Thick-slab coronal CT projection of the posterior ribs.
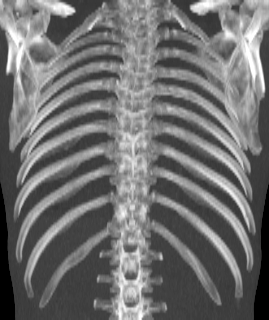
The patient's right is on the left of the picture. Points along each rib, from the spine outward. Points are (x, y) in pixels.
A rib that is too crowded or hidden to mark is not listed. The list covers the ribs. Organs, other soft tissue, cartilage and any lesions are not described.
Right 1st rib: (106, 11) (87, 19)
Left 1st rib: (164, 9) (188, 28)
Right 2nd rib: (108, 22) (69, 39)
Left 2nd rib: (166, 18)
Right 3rd rib: (111, 36) (90, 39) (70, 48)
Left 3rd rib: (169, 34) (190, 39)
Right 4th rib: (111, 49) (90, 52) (69, 62)
Left 4th rib: (169, 51) (190, 57)
Right 5th rib: (110, 65) (88, 69) (66, 80)
Left 5th rib: (167, 71) (187, 75) (206, 86)
Right 6th rib: (107, 83) (85, 87) (63, 98)
Left 6th rib: (164, 89) (184, 94) (205, 104)
Right 7th rib: (105, 105) (84, 108) (62, 118)
Left 7th rib: (163, 108) (183, 114) (204, 124)
Right 8th rib: (104, 125) (83, 130) (62, 140)
Left 8th rib: (162, 127) (183, 134) (204, 147)
Right 9th rib: (104, 148) (83, 155) (62, 167)
Left 9th rib: (162, 148) (183, 159) (204, 172)
Right 10th rib: (104, 170) (82, 181) (61, 192)
Left 10th rib: (162, 171) (182, 183) (202, 197)
Right 11th rib: (102, 200) (81, 208) (60, 224)
Left 11th rib: (161, 199) (181, 209) (202, 226)
Right 12th rib: (101, 235) (81, 251) (60, 271)
Left 12th rib: (160, 228) (181, 248) (202, 274)